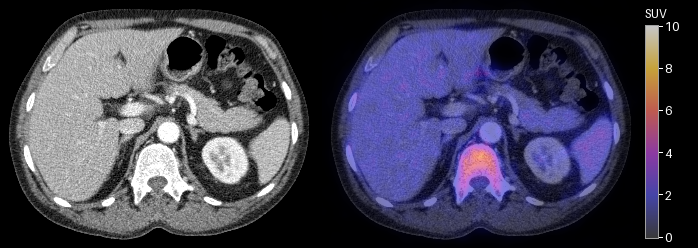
[18F]FDG PET/CT, axial view; left: CT; right: fused PET/CT.
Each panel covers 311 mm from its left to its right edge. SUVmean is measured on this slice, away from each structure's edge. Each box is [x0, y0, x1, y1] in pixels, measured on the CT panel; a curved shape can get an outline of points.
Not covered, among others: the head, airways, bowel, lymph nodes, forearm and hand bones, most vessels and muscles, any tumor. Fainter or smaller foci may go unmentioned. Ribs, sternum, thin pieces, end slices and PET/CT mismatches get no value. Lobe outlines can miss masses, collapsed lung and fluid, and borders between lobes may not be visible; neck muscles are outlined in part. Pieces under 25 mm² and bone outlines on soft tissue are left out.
The slice passes through the abdomen.
Left adrenal: [188, 126, 203, 140]. Right adrenal: [118, 135, 131, 150]. The left kidney is at [201, 137, 248, 183], mean SUV 1.6, below the liver. Liver [29, 27, 180, 200]: mean SUV 1.9. The pancreas is at [168, 84, 259, 131], mean SUV 1.8, similar to the liver. The spleen is at [251, 118, 288, 183], mean SUV 2.4, above the liver. Stomach with its contents [161, 34, 205, 80]: mean SUV 0.5, well below the liver. Aorta [157, 121, 179, 142]: mean SUV 1.8, similar to the liver. IVC, [118, 118, 143, 134], mean SUV 1.6, below the liver. Portal or splenic vein at [121, 103, 145, 116] and [188, 114, 196, 123]. The left paraspinal muscles are at [163, 195, 234, 227], mean SUV 0.7. Right paraspinal muscles, [83, 200, 153, 228], mean SUV 0.7. Vertebra, [131, 144, 193, 202], mean SUV 4.9. Right ribs at [43, 57, 51, 70] and [27, 94, 34, 110] and [24, 144, 33, 170] and [54, 197, 70, 205] and [101, 198, 113, 205]. Left ribs: [281, 81, 290, 97] and [292, 123, 296, 142] and [258, 183, 273, 194] and [204, 197, 220, 205].